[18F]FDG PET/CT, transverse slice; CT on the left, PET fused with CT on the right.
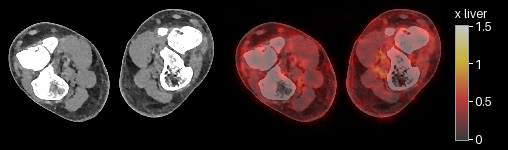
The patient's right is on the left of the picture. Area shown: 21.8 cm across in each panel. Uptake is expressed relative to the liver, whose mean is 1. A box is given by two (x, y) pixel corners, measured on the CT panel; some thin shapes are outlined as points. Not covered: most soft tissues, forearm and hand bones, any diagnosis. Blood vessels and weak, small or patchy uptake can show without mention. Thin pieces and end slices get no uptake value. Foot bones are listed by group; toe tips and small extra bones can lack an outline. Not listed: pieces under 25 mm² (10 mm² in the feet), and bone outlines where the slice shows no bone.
Ankle or foot level.
[{"structure": "left tarsal bones", "location": "(157, 27)-(202, 91)", "uptake": "mean uptake 0.2 times the liver's"}, {"structure": "right tarsal bones", "location": "(17, 38)-(68, 100)", "uptake": "mean uptake 0.2 times the liver's"}]